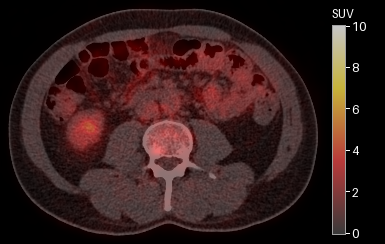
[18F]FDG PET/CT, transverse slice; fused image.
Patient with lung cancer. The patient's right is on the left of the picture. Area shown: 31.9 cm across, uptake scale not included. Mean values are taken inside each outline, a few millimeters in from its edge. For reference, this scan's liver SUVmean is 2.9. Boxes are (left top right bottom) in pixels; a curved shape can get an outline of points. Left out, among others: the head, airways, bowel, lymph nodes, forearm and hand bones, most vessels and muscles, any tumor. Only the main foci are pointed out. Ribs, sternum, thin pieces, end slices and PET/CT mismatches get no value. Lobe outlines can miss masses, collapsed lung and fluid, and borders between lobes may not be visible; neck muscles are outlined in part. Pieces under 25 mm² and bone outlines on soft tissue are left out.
Abdomen.
Structures:
Right kidney: (67 110 103 146); SUVmean 3.2, similar to the liver
Aorta: (160 95 180 112); SUVmean 1.9, below the liver
Inferior vena cava: (135 99 157 118); SUVmean 1.9, below the liver
Left deep back muscles: (175 175 243 219); SUVmean 0.6
Right deep back muscles: (95 178 162 220); SUVmean 0.7
Left psoas: (192 121 228 163); SUVmean 0.6
Right psoas: (104 121 142 166); SUVmean 0.7
Vertebra: (143 119 199 209); SUVmean 2.2